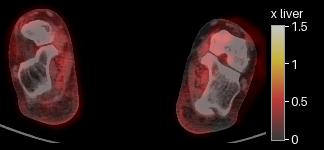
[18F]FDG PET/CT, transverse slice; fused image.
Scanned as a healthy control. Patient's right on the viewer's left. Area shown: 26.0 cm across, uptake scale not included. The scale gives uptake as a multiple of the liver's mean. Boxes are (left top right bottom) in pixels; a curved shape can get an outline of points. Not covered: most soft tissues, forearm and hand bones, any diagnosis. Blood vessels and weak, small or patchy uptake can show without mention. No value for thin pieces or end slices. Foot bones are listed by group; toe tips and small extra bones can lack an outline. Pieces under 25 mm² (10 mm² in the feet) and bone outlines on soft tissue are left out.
Ankle or foot level.
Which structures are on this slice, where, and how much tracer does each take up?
The left tarsal bones are at (194 30 247 115), about 0.1 x liver. Right tarsal bones (18 20 56 99) and (54 96 57 99): about 0.1 x liver.